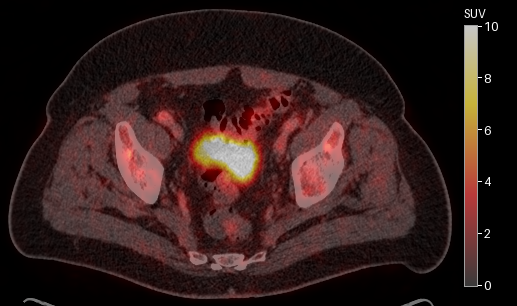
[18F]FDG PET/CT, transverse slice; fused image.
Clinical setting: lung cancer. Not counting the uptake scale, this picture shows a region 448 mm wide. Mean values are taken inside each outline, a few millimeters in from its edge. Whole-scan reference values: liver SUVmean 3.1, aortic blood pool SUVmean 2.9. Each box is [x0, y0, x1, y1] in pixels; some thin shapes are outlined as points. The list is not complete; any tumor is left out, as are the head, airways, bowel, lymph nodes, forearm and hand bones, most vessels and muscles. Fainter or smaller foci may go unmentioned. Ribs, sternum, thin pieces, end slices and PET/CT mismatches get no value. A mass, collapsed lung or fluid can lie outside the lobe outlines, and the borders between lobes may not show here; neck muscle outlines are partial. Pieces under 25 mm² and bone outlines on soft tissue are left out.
The slice passes through the pelvis.
| Structure | Location | Uptake |
|---|---|---|
| bladder | [214, 149, 254, 177] | peak above the display maximum of SUV 10 |
| left external iliac artery | [283, 119, 299, 132] | - |
| right external iliac artery | [157, 111, 171, 124] | - |
| left external iliac vein | [274, 133, 288, 155] | - |
| right external iliac vein | [169, 122, 184, 139] | - |
| left gluteus maximus | outline 400,202 408,202 411,208 411,223 405,232 325,247 284,269 268,266 268,259 274,251 311,228 393,207 | mean SUV 0.7 |
| right gluteus maximus | outline 52,196 80,210 104,214 159,234 184,254 187,266 177,269 156,256 131,247 54,226 46,216 46,202 | mean SUV 0.7 |
| left gluteus medius | [346, 133, 396, 210] | mean SUV 1.1 |
| right gluteus medius | [52, 131, 108, 207] | mean SUV 0.9 |
| left gluteus minimus | outline 352,128 359,128 365,134 367,159 364,170 338,199 326,203 348,166 | mean SUV 1.0 |
| right gluteus minimus | [89, 125, 130, 195] | mean SUV 1.0 |
| left iliopsoas muscle | [291, 104, 351, 152] | mean SUV 1.2 |
| right iliopsoas muscle | [108, 105, 168, 155] | mean SUV 1.1 |
| left iliac bone and acetabulum | [292, 122, 344, 207] | mean SUV 2.3 |
| right iliac bone | [115, 122, 162, 203] | mean SUV 2.4 |
| sacrum | [211, 251, 265, 269] and [189, 251, 207, 264] | mean SUV 1.1 |
Increased uptake in or close to the bladder lies at [193, 133, 259, 182]; peak above the display maximum of SUV 10.